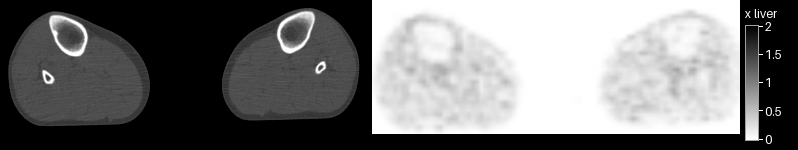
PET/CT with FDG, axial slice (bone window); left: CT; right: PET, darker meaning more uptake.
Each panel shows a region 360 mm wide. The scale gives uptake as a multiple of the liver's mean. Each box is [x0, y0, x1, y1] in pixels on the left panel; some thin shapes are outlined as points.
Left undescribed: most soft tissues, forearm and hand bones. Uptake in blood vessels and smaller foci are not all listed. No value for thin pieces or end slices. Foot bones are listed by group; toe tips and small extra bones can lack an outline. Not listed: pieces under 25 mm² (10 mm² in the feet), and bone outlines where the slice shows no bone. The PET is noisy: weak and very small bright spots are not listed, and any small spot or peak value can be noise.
Lower legs.
Left fibula at [315, 61, 325, 74]. Right fibula at [42, 70, 54, 84]. Left tibia, [276, 10, 315, 54], mean uptake 0.2 times the liver's. Right tibia [48, 14, 88, 57]: mean uptake 0.1 times the liver's.